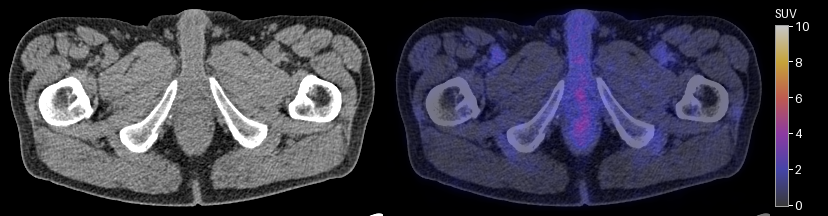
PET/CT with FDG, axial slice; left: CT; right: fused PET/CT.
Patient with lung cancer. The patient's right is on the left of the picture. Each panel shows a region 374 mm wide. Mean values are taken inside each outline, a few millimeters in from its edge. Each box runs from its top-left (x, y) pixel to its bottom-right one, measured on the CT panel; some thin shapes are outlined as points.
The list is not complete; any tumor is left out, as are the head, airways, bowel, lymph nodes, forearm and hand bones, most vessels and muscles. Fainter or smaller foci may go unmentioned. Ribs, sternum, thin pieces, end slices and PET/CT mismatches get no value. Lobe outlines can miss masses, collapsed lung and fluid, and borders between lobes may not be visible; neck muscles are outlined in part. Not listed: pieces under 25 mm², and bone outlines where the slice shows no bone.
Pelvic level.
Left gluteus maximus, (213, 130) to (345, 187), SUVmean about 0.5. The right gluteus maximus is at (36, 130) to (177, 191), SUVmean about 0.5. Right iliopsoas at (76, 71) to (92, 87). Left inferior pubic (ischiopubic) ramus and ischium, outline (209, 78) (214, 78) (241, 115) (265, 125) (265, 137) (257, 146) (243, 146) (233, 137) (213, 98), SUVmean about 1.1. The right inferior pubic (ischiopubic) ramus and ischium are at outline (172, 81) (176, 81) (176, 94) (157, 128) (156, 138) (145, 151) (130, 151) (121, 141) (120, 131) (142, 122) (160, 103), SUVmean about 1.0. Left femur, (289, 75) to (341, 122), SUVmean about 0.6. Right femur (38, 77) to (91, 126): SUVmean about 0.6.